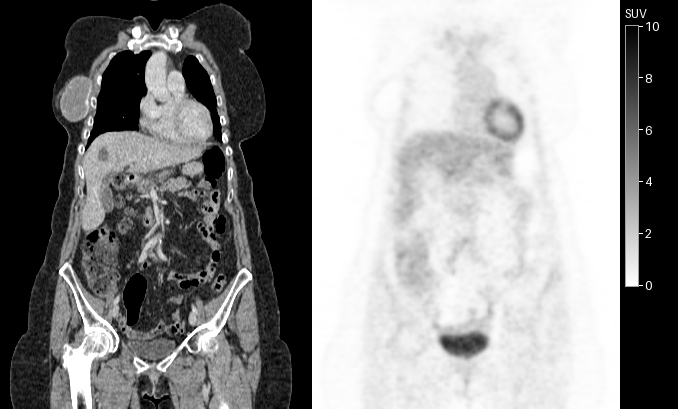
PET/CT with FDG, coronal reformat; CT on the left, PET in inverted gray scale on the right.
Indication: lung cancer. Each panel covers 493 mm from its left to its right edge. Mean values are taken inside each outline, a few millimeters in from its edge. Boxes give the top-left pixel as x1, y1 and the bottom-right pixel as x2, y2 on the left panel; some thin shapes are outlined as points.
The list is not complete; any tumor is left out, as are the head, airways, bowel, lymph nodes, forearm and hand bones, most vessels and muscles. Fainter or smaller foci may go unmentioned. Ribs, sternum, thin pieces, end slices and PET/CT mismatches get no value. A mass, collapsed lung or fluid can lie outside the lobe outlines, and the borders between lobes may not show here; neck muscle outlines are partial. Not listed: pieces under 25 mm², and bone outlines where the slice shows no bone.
The plane lies in the front part of the trunk.
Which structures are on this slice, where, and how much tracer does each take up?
Anatomy and uptake:
Urinary bladder: x1=128 y1=338 x2=174 y2=357; peak SUV 8.3 in this picture
Gallbladder: x1=101 y1=173 x2=113 y2=211; SUVmean 1.7, below the liver
Liver: outline 111,131 118,131 119,133 134,131 163,143 179,144 186,148 193,148 198,150 199,153 188,160 181,160 175,164 168,164 148,172 130,172 128,169 131,165 125,164 122,170 118,172 111,170 105,173 100,180 100,202 104,210 103,219 95,228 84,230 82,228 82,208 86,202 84,154 97,137; SUVmean 2.7
Left lower lobe: x1=213 y1=126 x2=220 y2=134
Right middle lobe: x1=88 y1=94 x2=142 y2=143; SUVmean 0.4, well below the liver
Left upper lobe: x1=182 y1=56 x2=219 y2=127 and x1=215 y1=131 x2=220 y2=140; SUVmean 0.4, well below the liver
Right upper lobe: x1=98 y1=51 x2=149 y2=98; SUVmean 0.5, well below the liver
Pancreas: outline 164,169 171,171 165,179 162,181 155,179 154,185 147,192 139,190 137,187 138,182 143,178 154,178 156,174; SUVmean 1.7, below the liver
Stomach: x1=182 y1=161 x2=202 y2=175 and x1=136 y1=178 x2=140 y2=181; SUVmean 2.5, similar to the liver
Myocardium: x1=172 y1=99 x2=212 y2=143; SUVmean 4.1, above the liver
Right atrium: x1=139 y1=92 x2=156 y2=127; SUVmean 1.5, below the liver
Left ventricle: x1=181 y1=105 x2=207 y2=140; SUVmean 2.7, similar to the liver
Right ventricle: x1=149 y1=90 x2=185 y2=143; SUVmean 1.8, below the liver
Aorta: x1=145 y1=53 x2=169 y2=102 and x1=155 y1=235 x2=160 y2=237; SUVmean 1.7, below the liver
Left common iliac artery: x1=157 y1=246 x2=165 y2=260
Left iliac artery: x1=192 y1=304 x2=195 y2=312
Right common iliac artery: outline 152,238 156,240 153,247 146,251 146,258 141,262 138,262 145,244; SUVmean 2.1, below the liver
Right iliac artery: x1=114 y1=296 x2=118 y2=305
Left external iliac vein: x1=188 y1=311 x2=195 y2=325
Left common iliac vein: x1=149 y1=251 x2=154 y2=256
Right iliac vein: x1=112 y1=304 x2=118 y2=316
Pulmonary artery: x1=166 y1=71 x2=183 y2=91; SUVmean 1.6, below the liver
Left gluteus medius: x1=238 y1=283 x2=254 y2=335; SUVmean 0.9
Right gluteus medius: x1=49 y1=281 x2=69 y2=346; SUVmean 0.8
Left gluteus minimus: x1=227 y1=296 x2=239 y2=337; SUVmean 0.7
Right gluteus minimus: x1=65 y1=285 x2=78 y2=339; SUVmean 0.8
Left iliopsoas: outline 231,280 233,280 230,290 224,301 214,311 209,320 200,324 197,320 196,300 206,304 213,296 224,291 and x1=210 y1=349 x2=228 y2=385; SUVmean 0.9
Right iliopsoas: outline 79,281 88,293 100,300 106,299 110,289 113,293 108,320 103,320 86,301 79,286 and x1=91 y1=373 x2=93 y2=378; SUVmean 0.9
Left hip bone: outline 241,268 245,268 251,277 234,296 226,315 226,320 219,331 208,335 197,352 190,352 186,348 181,348 165,370 157,369 157,364 166,356 174,353 194,328 207,323 213,318 225,298 229,295; SUVmean 1.1
Right ilium and acetabulum: outline 64,263 69,263 74,279 85,301 103,321 106,321 113,328 114,333 118,336 119,344 114,352 110,352 107,341 101,335 84,331 84,321 77,307 73,291 68,281 59,273; SUVmean 1.2
Right pubic bone: x1=133 y1=356 x2=148 y2=372; SUVmean 1.2
Left clavicle: x1=169 y1=28 x2=177 y2=38
Right clavicle: x1=132 y1=28 x2=140 y2=37
Left femur: x1=201 y1=338 x2=217 y2=352 and x1=219 y1=401 x2=228 y2=408; SUVmean 0.7
Right femur: x1=63 y1=332 x2=108 y2=408; SUVmean 0.8
Sternum: x1=138 y1=36 x2=171 y2=50
Right ribs: x1=109 y1=53 x2=114 y2=57 and x1=98 y1=77 x2=100 y2=83 and x1=91 y1=98 x2=96 y2=108 and x1=88 y1=118 x2=92 y2=125 and x1=84 y1=131 x2=89 y2=138 and x1=79 y1=144 x2=83 y2=153 and x1=79 y1=167 x2=83 y2=177 and x1=78 y1=188 x2=81 y2=194
Left ribs: x1=196 y1=54 x2=201 y2=61 and x1=210 y1=75 x2=213 y2=83 and x1=216 y1=96 x2=220 y2=106 and x1=220 y1=116 x2=224 y2=125 and x1=222 y1=133 x2=226 y2=142 and x1=225 y1=146 x2=231 y2=153 and x1=229 y1=169 x2=231 y2=177 and x1=227 y1=189 x2=232 y2=200